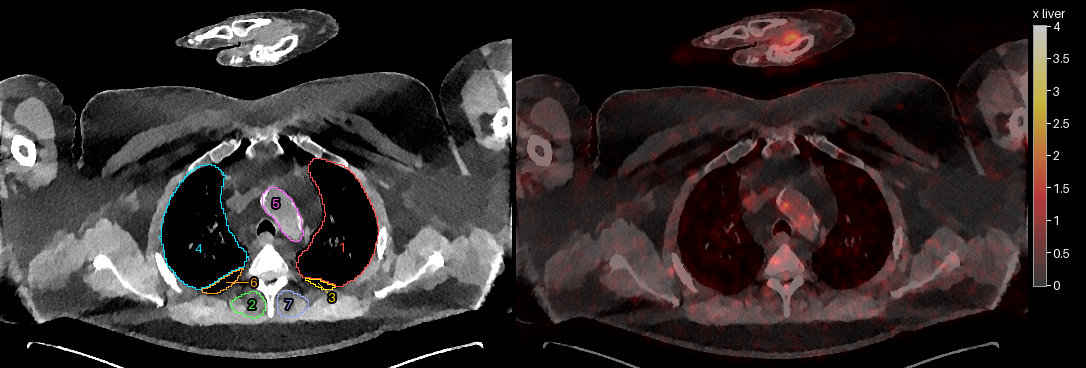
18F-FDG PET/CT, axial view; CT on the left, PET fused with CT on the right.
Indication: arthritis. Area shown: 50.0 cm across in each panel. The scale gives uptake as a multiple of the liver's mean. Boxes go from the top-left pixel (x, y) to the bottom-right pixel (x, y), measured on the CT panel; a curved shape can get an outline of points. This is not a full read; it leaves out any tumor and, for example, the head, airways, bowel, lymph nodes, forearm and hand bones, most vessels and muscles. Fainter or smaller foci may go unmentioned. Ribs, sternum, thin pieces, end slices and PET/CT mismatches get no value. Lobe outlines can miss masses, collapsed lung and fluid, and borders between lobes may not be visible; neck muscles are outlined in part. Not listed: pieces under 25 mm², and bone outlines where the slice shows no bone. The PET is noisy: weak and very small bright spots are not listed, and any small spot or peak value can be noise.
Thoracic level.
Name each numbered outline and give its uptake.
1: left upper lobe, mean uptake 0.2 times the liver's
2: right deep back muscles, mean uptake 0.3 times the liver's
3: left lower lobe
4: right upper lobe, mean uptake 0.3 times the liver's
5: aorta, mean uptake 0.8 times the liver's
6: right lower lobe
7: left deep back muscles, mean uptake 0.2 times the liver's
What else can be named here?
Left humerus: (494, 106) to (511, 131); mean uptake 0.2 times the liver's
Right humerus: (9, 133) to (34, 164); mean uptake 0.2 times the liver's
Left scapula: outline (437, 251) (443, 256) (443, 266) (435, 270) (428, 269) (406, 286) (378, 295) (378, 291) (384, 290) (394, 282) (404, 282) (413, 278)
Right scapula: outline (100, 255) (105, 256) (120, 277) (138, 293) (154, 294) (162, 303) (156, 304) (127, 289) (111, 270) (95, 269) (93, 259)
Vertebrae (parts of two levels): (249, 247) to (287, 274) and (276, 276) to (286, 283) and (252, 279) to (263, 284) and outline (282, 282) (284, 282) (283, 286) (275, 293) (272, 301) (272, 317) (269, 317) (267, 315) (269, 310) (267, 299) (264, 293) (253, 284) (274, 287); mean uptake 0.7 times the liver's
Right ribs: (186, 146) to (219, 173) and (157, 254) to (180, 292)
Left ribs: (308, 139) to (348, 167) and (377, 228) to (385, 258)
There is a focus of increased uptake in or next to an arm or hand (peak uptake 2.2 times the liver's mean), at (267, 32) to (283, 43).